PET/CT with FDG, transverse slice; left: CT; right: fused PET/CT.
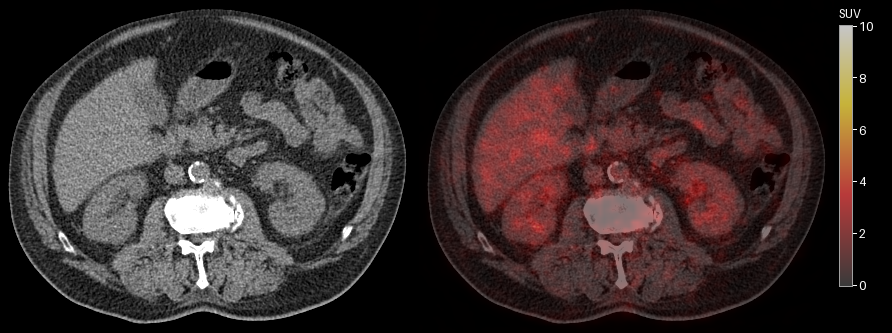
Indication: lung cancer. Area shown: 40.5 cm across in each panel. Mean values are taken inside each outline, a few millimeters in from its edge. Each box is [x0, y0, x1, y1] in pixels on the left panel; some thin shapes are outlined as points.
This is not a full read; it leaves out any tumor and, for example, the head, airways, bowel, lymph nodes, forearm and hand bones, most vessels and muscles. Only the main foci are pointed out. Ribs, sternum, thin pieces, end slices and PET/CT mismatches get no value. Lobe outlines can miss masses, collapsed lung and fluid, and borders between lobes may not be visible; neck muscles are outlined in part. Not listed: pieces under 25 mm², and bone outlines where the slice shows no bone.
Abdomen.
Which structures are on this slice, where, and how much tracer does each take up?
The gallbladder is at [135, 84, 167, 123], SUVmean 1.1, below the liver. The left kidney is at [258, 162, 324, 235], SUVmean 1.8, similar to the liver. The right kidney is at [83, 174, 145, 243], SUVmean 2.0, similar to the liver. Liver, [52, 59, 161, 210], SUVmean 1.9. The pancreas is at [186, 124, 219, 149], SUVmean 1.4, below the liver. The stomach is at [178, 57, 236, 109], SUVmean 0.6, well below the liver. The aorta is at [188, 162, 208, 181], SUVmean 1.5, below the liver. Inferior vena cava, [165, 164, 184, 183], SUVmean 1.4, below the liver. Left deep back muscles, [208, 247, 277, 298], SUVmean 0.8. The right deep back muscles are at [126, 254, 196, 298], SUVmean 0.6. Left psoas [237, 193, 261, 238]: SUVmean 0.7. The right psoas is at [142, 199, 164, 244], SUVmean 0.9. Vertebra, [164, 196, 231, 234] and outline 181,241 189,242 196,247 204,242 212,244 212,251 202,253 202,268 206,282 203,288 198,284 199,269 195,255 192,252 183,254, SUVmean 1.0. The right rib is at [58, 231, 73, 250]. Left rib at [343, 227, 351, 236].